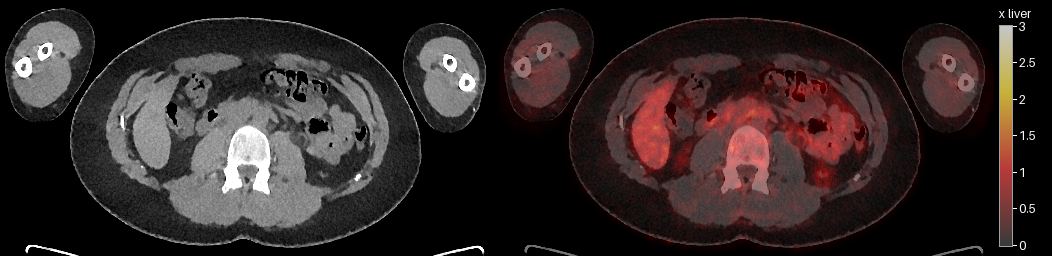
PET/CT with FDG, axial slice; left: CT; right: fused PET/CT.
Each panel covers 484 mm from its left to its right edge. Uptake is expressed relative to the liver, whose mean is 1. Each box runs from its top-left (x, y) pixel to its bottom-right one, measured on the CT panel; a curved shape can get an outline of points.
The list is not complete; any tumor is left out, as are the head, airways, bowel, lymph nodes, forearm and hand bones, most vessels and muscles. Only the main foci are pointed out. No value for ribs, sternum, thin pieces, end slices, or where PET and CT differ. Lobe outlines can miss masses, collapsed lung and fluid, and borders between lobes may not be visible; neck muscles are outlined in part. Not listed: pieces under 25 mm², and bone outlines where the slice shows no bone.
Abdomen.
Anatomy and uptake:
- Liver: (133, 76) to (177, 167); here 1.0 times the whole liver's mean
- Aorta: (252, 114) to (268, 126)
- Inferior vena cava: (233, 118) to (241, 124)
- Left deep back muscles: (252, 186) to (316, 225); mean uptake 0.2 times the liver's
- Right deep back muscles: (175, 182) to (239, 222); mean uptake 0.2 times the liver's
- Left psoas: (272, 133) to (303, 179); mean uptake 0.1 times the liver's
- Right psoas: (191, 129) to (225, 172); mean uptake 0.2 times the liver's
- Vertebrae (parts of two levels): (210, 127) to (271, 193) and (232, 179) to (240, 187) and (253, 181) to (260, 189); mean uptake 0.8 times the liver's